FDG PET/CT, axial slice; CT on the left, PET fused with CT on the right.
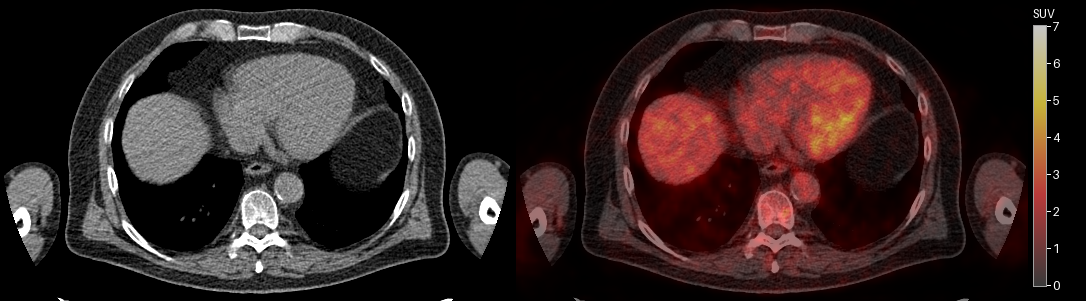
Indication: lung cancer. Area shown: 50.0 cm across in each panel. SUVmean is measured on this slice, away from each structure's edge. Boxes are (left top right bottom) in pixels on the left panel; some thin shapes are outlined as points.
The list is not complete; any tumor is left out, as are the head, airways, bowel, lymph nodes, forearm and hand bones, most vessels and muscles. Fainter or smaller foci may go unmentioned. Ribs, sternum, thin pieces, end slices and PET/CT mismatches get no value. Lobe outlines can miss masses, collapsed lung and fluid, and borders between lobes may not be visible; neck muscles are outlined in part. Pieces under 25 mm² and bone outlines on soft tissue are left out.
Level of the lung bases and upper abdomen.
Liver, (123 93 208 181), mean SUV 2.4. Lower lobe of the left lung (295 138 407 248): mean SUV 0.5, well below the liver. The lower lobe of the right lung is at (112 104 242 251), mean SUV 0.8, well below the liver. Middle lobe of the right lung outline 188,42 205,44 180,66 166,73 165,89 143,95 130,104 123,103 134,82 164,50: mean SUV 0.3, well below the liver. Upper lobe of the left lung: (385 82 404 121). Heart muscle, outline 328,64 342,65 353,76 356,82 353,111 333,143 317,154 298,157 278,140 274,116 304,76, mean SUV 2.2, similar to the liver. Right atrium (212 90 268 149): mean SUV 1.8, below the liver. Left ventricle (284 75 347 144): mean SUV 2.8, above the liver. Right ventricle, (234 53 330 117), mean SUV 1.8, below the liver. Aorta, (274 173 303 203), mean SUV 1.9, below the liver. IVC: (229 141 257 152). Left paraspinal muscles (264 249 319 272): mean SUV 0.9. Right paraspinal muscles, (203 249 253 275), mean SUV 0.7. Left humerus, (479 197 499 224), mean SUV 0.5. Right humerus, (14 208 30 235), mean SUV 0.7. Sternum: (237 26 271 39). Vertebrae (parts of two levels) (241 190 277 229) and (228 233 290 257) and (255 261 262 271): mean SUV 2.0. The right ribs are at (120 76 133 97) and (104 121 113 143) and (109 167 117 195) and outline 123,221 133,227 134,231 152,249 173,260 166,260 141,246 124,229. Left ribs: (371 56 388 75) and (401 93 411 114) and (408 136 414 161) and (388 192 407 228).